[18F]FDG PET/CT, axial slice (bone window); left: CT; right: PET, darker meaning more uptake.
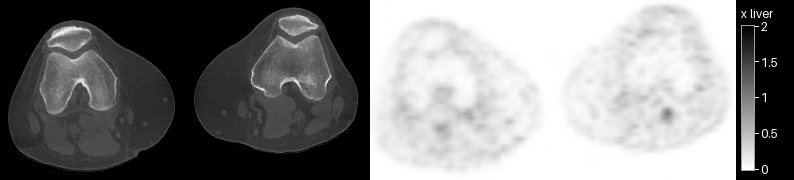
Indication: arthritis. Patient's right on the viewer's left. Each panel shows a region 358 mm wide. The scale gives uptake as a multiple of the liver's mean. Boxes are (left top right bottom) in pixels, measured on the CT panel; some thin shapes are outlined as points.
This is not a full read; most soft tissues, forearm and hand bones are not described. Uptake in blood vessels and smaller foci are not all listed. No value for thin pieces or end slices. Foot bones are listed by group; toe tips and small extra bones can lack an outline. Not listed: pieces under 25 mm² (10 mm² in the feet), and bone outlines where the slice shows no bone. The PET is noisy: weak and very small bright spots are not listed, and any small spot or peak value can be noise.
At or near the knees.
Structures:
- Left femur: (251 33 331 100); mean uptake 0.1 times the liver's
- Right femur: (39 49 116 114); mean uptake 0.1 times the liver's
- Left patella: (279 13 318 35); mean uptake 0.2 times the liver's
- Right patella: (47 26 90 51); mean uptake 0.1 times the liver's